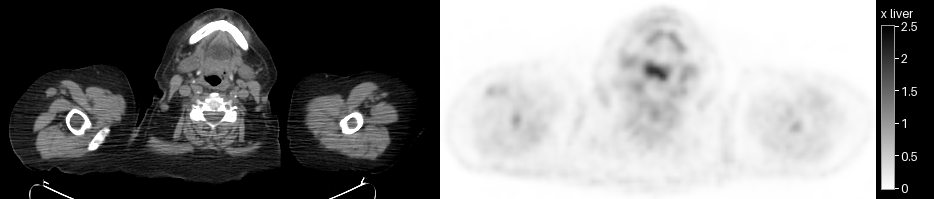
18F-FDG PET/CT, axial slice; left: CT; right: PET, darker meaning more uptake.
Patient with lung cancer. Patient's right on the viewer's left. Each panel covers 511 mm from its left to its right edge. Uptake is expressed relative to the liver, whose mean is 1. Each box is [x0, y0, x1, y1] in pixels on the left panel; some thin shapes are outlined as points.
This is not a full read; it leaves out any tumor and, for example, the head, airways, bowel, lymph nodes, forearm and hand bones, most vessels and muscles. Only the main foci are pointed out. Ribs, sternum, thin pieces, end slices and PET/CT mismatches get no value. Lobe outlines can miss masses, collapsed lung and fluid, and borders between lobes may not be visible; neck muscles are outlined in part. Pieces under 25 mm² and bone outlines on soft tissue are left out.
Level of the middle cervical spine.
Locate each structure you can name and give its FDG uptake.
The left paraspinal muscles (part) are at [219, 126, 230, 139]. Right paraspinal muscles (part): [189, 129, 200, 137]. The left humerus is at [340, 113, 363, 134], about 0.5 x liver. The right humerus is at [66, 109, 90, 134], about 0.7 x liver. Right scapula at [90, 130, 105, 149]. Cervical vertebrae (parts of two levels) at [211, 93, 216, 97] and [190, 98, 236, 121].
A focus of increased uptake lies at the level of the middle of the neck, near the midline, in front of the spine, at [205, 64, 226, 79]; up to 2.0 x liver.